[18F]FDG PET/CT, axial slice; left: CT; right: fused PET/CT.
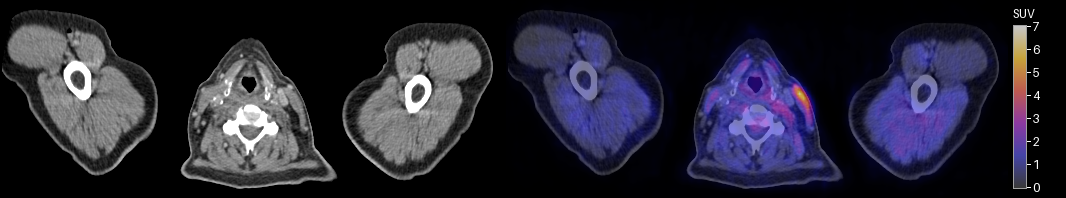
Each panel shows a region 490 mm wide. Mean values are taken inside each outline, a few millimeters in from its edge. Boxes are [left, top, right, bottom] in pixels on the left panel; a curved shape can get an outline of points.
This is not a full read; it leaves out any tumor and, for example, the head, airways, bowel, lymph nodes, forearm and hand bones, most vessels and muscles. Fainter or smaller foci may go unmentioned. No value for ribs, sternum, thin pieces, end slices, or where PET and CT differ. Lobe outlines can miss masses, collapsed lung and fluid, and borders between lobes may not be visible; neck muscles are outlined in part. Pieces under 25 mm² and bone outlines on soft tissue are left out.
Level of the middle cervical spine.
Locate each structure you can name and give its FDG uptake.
Structures:
Left humerus: [405, 75, 430, 112]; SUVmean 0.8
Right humerus: [64, 61, 90, 99]; SUVmean 0.7
Cervical vertebrae (parts of two levels): [244, 106, 260, 112] and outline 239,110 248,123 238,123 237,129 247,141 257,138 264,129 263,124 255,124 262,112 266,113 267,124 275,122 277,131 262,135 247,152 237,134 229,134 222,129 227,121 236,120
Focal uptake in the middle of the neck, far left of the midline, at [288, 86, 303, 109]: peak SUV 6.5 in this picture.